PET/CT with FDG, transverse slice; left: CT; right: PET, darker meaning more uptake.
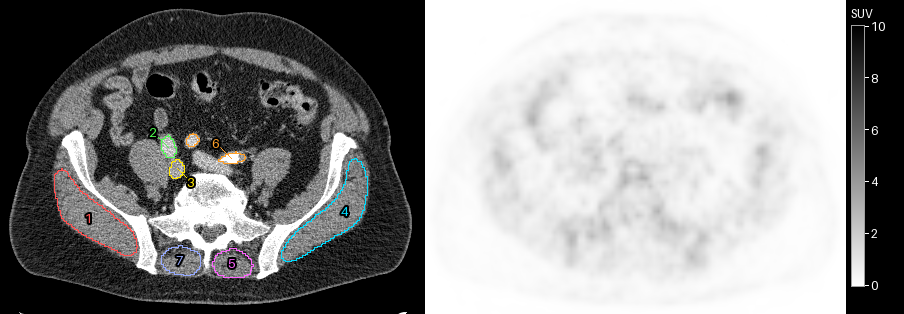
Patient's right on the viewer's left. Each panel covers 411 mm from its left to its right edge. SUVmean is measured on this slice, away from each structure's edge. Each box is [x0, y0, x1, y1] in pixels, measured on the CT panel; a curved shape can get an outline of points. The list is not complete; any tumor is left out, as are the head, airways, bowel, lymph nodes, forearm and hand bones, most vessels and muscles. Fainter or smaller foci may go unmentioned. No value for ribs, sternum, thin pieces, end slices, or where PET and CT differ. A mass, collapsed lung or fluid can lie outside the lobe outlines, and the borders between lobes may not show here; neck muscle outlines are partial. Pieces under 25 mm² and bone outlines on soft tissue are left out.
Pelvis.
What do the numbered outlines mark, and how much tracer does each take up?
1: right gluteus medius, mean SUV 0.9
2: right iliac artery
3: right iliac vein
4: left gluteus medius, mean SUV 0.8
5: left paraspinal muscles, mean SUV 0.8
6: left iliac artery
7: right paraspinal muscles, mean SUV 0.9
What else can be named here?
Left iliac vein: [194, 151, 233, 175]; mean SUV 1.8
Left iliacus muscle: outline 323,142 327,142 330,148 330,167 324,192 301,212 280,220 278,211 308,184 317,170; mean SUV 0.7
Left psoas muscle: [251, 148, 288, 187]; mean SUV 0.8
Right psoas muscle: [131, 141, 167, 187]; mean SUV 1.0
Right iliacus muscle: [98, 179, 139, 210] and [89, 153, 94, 167]; mean SUV 0.7
Left iliac bone: outline 338,132 352,138 355,148 344,155 340,182 334,194 283,239 275,259 277,271 258,278 261,271 259,253 267,236 276,226 291,224 301,218 324,194 332,162 333,140; mean SUV 1.8
Right iliac bone: outline 73,130 79,130 82,135 86,169 92,185 124,212 145,218 155,250 154,274 136,266 140,244 132,226 93,195 73,169 63,145 63,138; mean SUV 1.7
Sacrum: [149, 201, 269, 265]; mean SUV 1.7
Vertebra: [178, 173, 243, 203]; mean SUV 1.6